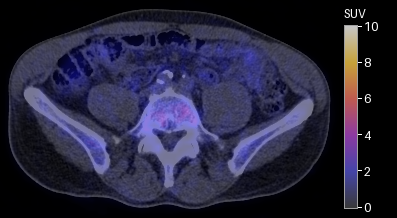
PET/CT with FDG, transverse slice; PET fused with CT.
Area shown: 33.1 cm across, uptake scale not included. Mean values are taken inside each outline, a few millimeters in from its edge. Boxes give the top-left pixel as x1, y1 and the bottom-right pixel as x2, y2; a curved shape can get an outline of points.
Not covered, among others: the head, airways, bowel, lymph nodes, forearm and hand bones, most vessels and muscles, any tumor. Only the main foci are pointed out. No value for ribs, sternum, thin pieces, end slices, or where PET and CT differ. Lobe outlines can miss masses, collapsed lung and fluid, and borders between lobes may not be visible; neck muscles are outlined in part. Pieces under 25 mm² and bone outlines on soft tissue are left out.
Level of the iliac crests.
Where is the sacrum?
At x1=114 y1=135 x2=120 y2=143.
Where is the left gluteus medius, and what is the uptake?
Outline 295,127 300,127 300,132 290,148 257,168 249,166 266,144; SUVmean about 0.5.
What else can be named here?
Right psoas: x1=89 y1=84 x2=139 y2=123; SUVmean about 0.7
Right common iliac artery: x1=157 y1=70 x2=171 y2=83
Left iliac vein: x1=166 y1=83 x2=180 y2=91
Right ilium: outline 27,86 39,89 57,109 103,138 110,160 103,174 97,172 86,149 73,135 27,102 24,97; SUVmean about 1.4
Left ilium: outline 308,96 313,101 310,115 261,145 242,172 234,176 227,163 234,156 237,144 279,121; SUVmean about 1.4
Left iliacus: x1=243 y1=123 x2=263 y2=134
Left common iliac artery: x1=180 y1=75 x2=194 y2=89
Right iliacus: x1=61 y1=107 x2=94 y2=125
Right deep back muscles: x1=111 y1=150 x2=162 y2=197; SUVmean about 0.5
Right iliac vein: x1=141 y1=87 x2=151 y2=95
Vertebra: outline 169,89 191,101 203,128 217,139 200,140 191,135 188,142 194,157 184,156 173,164 173,183 166,186 160,158 153,152 143,151 149,135 146,132 139,135 127,132 141,119 151,102 149,98; SUVmean about 2.1
Left deep back muscles: x1=177 y1=160 x2=226 y2=199; SUVmean about 0.5
Left psoas: x1=201 y1=83 x2=248 y2=128; SUVmean about 0.7
Right gluteus medius: outline 35,115 45,116 68,133 82,147 88,165 81,168 64,156 38,128; SUVmean about 0.5